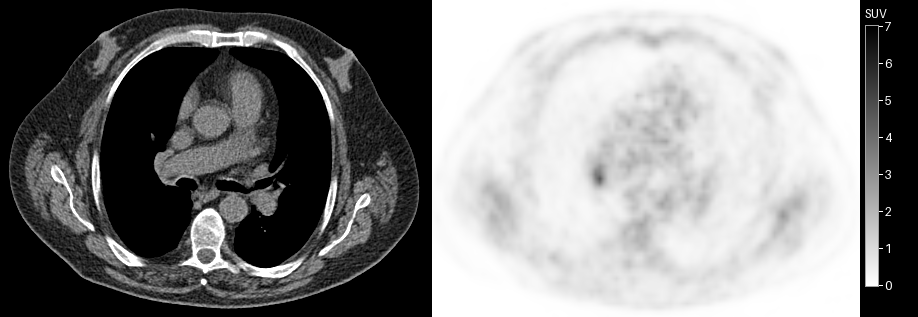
18F-FDG PET/CT, axial slice; CT on the left, PET in inverted gray scale on the right.
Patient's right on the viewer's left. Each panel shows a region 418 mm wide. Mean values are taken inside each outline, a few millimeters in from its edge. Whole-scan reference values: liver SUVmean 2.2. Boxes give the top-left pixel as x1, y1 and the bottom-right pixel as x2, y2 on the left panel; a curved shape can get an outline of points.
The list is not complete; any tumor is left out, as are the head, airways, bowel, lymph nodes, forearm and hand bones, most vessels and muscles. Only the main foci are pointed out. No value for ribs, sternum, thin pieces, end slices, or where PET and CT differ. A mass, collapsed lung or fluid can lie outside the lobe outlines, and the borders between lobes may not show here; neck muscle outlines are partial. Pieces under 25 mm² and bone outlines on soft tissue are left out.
Thoracic level.
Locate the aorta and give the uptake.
At x1=192 y1=105 x2=229 y2=137 and x1=218 y1=193 x2=248 y2=221; SUVmean 1.6, below the liver.
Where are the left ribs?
Outline 297,55 310,68 314,77 322,85 330,102 333,120 327,112 323,96 314,79 294,60 and x1=320 y1=182 x2=336 y2=234 and x1=238 y1=261 x2=300 y2=277.
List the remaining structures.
Left upper lobe: x1=230 y1=48 x2=330 y2=215; SUVmean 0.5, well below the liver
Right ribs: x1=106 y1=48 x2=151 y2=101 and x1=92 y1=156 x2=99 y2=209 and outline 107,239 111,239 115,244 128,251 130,255 136,256 142,262 142,266 124,263 113,252
Left lower lobe: x1=235 y1=208 x2=319 y2=266; SUVmean 0.5, well below the liver
Right deep back muscles: x1=157 y1=267 x2=199 y2=286; SUVmean 0.7
Vertebrae (parts of two levels): x1=201 y1=208 x2=220 y2=220 and outline 200,213 200,218 207,224 222,222 220,258 236,265 239,268 236,274 226,267 214,267 204,272 193,264 180,264 194,254 190,230; SUVmean 1.7
Left scapula: outline 364,194 369,196 369,202 356,211 347,234 325,253 320,254 324,248 340,238 345,232 355,205
Right atrium: x1=177 y1=94 x2=194 y2=121; SUVmean 0.8, well below the liver
Right lower lobe: x1=107 y1=188 x2=191 y2=257; SUVmean 0.4, well below the liver
Left deep back muscles: x1=210 y1=271 x2=248 y2=289; SUVmean 0.6
Right scapula: outline 53,166 62,172 67,182 72,195 73,208 83,220 92,226 92,229 85,225 73,212 67,188 55,180 51,174
Right middle lobe: x1=166 y1=48 x2=217 y2=98
Right upper lobe: x1=101 y1=48 x2=199 y2=210; SUVmean 0.4, well below the liver
Pulmonary artery: outline 243,113 256,114 256,117 240,133 242,152 237,160 189,177 164,173 164,164 178,154 233,138 238,132 234,116 and x1=240 y1=171 x2=276 y2=212; SUVmean 1.7, below the liver
Sternum: x1=210 y1=32 x2=244 y2=46
Right ventricle: x1=215 y1=70 x2=263 y2=115; SUVmean 1.5, below the liver
A focus of increased uptake lies in the chest, right of the midline, next to the right upper lobe and the pulmonary artery, at x1=163 y1=176 x2=170 y2=184; peak SUV 4.5 in this picture.